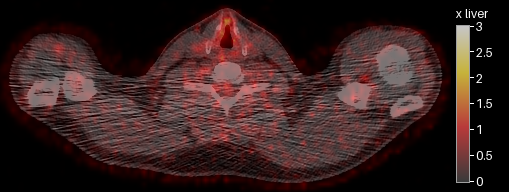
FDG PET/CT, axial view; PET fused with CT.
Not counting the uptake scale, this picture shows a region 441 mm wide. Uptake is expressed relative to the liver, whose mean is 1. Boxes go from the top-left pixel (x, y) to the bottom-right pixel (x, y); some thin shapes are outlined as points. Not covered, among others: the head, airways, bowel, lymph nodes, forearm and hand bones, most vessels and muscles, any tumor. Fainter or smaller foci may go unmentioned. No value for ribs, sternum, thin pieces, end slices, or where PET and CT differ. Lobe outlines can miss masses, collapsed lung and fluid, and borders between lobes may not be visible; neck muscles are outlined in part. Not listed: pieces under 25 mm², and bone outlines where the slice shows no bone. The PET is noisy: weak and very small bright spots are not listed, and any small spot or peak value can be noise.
The slice passes through the lower neck.
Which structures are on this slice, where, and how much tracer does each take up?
The left deep back muscles (part) are at (235, 108) to (257, 138), mean uptake 0.4 times the liver's. Right deep back muscles (part) (190, 104) to (217, 135): mean uptake 0.3 times the liver's. The left clavicle is at (338, 83) to (377, 108), mean uptake 0.4 times the liver's. Right clavicle (62, 72) to (96, 99): mean uptake 0.4 times the liver's. The left humerus is at (376, 45) to (413, 90), mean uptake 0.1 times the liver's. Left scapula, (390, 89) to (421, 116), mean uptake 0.2 times the liver's. Right scapula, (28, 67) to (60, 106), mean uptake 0.2 times the liver's. Cervical vertebrae (parts of two levels) at (215, 62) to (240, 78) and (233, 76) to (241, 83) and outline (185, 82) (211, 85) (218, 97) (225, 101) (234, 98) (244, 85) (269, 86) (242, 95) (225, 112) (209, 92) (187, 89).